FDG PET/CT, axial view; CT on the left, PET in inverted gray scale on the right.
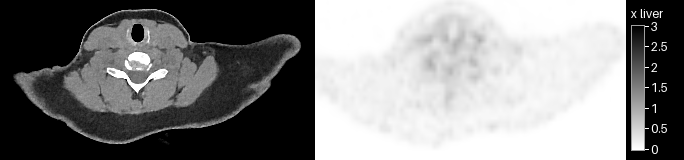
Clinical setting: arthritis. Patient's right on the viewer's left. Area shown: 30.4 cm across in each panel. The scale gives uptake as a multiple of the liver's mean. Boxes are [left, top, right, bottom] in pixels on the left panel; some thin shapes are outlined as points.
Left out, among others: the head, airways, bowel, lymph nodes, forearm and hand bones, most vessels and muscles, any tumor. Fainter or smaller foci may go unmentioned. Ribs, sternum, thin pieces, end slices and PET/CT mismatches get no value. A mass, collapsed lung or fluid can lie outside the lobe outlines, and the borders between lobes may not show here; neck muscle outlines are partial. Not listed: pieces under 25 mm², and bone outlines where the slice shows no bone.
The slice passes through the lower neck.
Structures:
Left thyroid lobe: [152, 36, 157, 44]
Right thyroid lobe: [118, 38, 123, 47]
Left deep back muscles (part): [143, 82, 170, 107]; mean uptake 0.2 times the liver's
Right deep back muscles (part): [103, 83, 129, 106]; mean uptake 0.2 times the liver's
Cervical vertebrae (parts of two levels): [132, 53, 148, 60] and outline 124,61 137,68 145,68 151,62 153,64 150,71 138,69 125,72 134,84 142,84 152,73 163,68 168,70 168,74 149,81 139,97 135,98 134,91 125,81 104,71 106,67 123,70